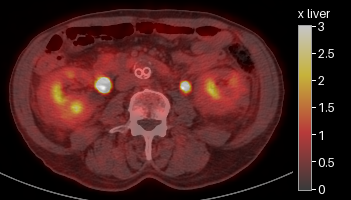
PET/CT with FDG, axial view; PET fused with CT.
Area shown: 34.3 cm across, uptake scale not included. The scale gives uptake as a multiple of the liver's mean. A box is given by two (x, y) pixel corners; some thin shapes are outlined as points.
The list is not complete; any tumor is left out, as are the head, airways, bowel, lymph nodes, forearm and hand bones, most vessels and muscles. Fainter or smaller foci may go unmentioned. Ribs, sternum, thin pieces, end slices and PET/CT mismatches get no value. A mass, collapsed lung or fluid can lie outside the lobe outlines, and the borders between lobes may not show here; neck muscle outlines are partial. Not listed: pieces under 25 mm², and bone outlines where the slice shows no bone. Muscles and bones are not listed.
Abdominal level.
Structures:
Left kidney: (194, 69)-(249, 111); mean uptake 1.0 times the liver's
Right kidney: (37, 68)-(94, 127); mean uptake 1.2 times the liver's
Pancreas: (115, 55)-(125, 62)
Aorta: (133, 63)-(150, 78); mean uptake 0.9 times the liver's
Inferior vena cava: (115, 73)-(136, 90); mean uptake 0.7 times the liver's
Increased uptake in or close to the left kidney lies at (180, 81)-(190, 91) and (209, 85)-(215, 94); brightest of these: peak over 3 x liver, where the scale ends. Increased uptake in or close to the right kidney lies at (55, 88)-(61, 100) and (72, 104)-(79, 111); brightest of these: peak uptake 2.5 times the liver's mean.
Further areas of uptake in the abdomen or pelvis: (95, 77)-(111, 92); peak over 3 x liver, where the scale ends.